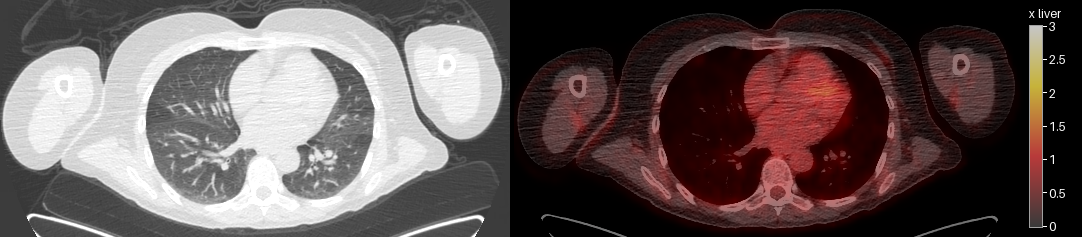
[18F]FDG PET/CT, transverse slice (lung window); CT on the left, PET fused with CT on the right.
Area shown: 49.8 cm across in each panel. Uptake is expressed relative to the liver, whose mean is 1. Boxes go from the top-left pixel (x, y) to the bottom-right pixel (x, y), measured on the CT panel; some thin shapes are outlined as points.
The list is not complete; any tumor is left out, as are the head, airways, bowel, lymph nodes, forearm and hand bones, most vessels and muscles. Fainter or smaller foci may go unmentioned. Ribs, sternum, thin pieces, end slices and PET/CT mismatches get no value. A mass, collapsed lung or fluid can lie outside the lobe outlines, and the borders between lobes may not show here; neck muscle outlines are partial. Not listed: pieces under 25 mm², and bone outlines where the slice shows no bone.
The slice passes through the chest.
[{"structure": "left lower lobe", "location": "(282, 134) to (372, 198)", "uptake": "mean uptake 0.3 times the liver's"}, {"structure": "right lower lobe", "location": "(146, 124) to (255, 204)", "uptake": "mean uptake 0.3 times the liver's"}, {"structure": "right middle lobe", "location": "(146, 55) to (244, 132)", "uptake": "mean uptake 0.2 times the liver's"}, {"structure": "left upper lobe", "location": "(310, 48) to (374, 140)", "uptake": "mean uptake 0.3 times the liver's"}, {"structure": "right upper lobe", "location": "outline (206, 47) (218, 47) (233, 52) (255, 52) (246, 58) (234, 54) (207, 55) (164, 72) (178, 59)"}, {"structure": "myocardium", "location": "(295, 79) to (336, 121)", "uptake": "mean uptake 1.1 times the liver's"}, {"structure": "left atrium", "location": "(244, 109) to (303, 147)", "uptake": "mean uptake 0.8 times the liver's"}, {"structure": "right atrium", "location": "(229, 62) to (262, 111)", "uptake": "mean uptake 0.8 times the liver's"}, {"structure": "left ventricle", "location": "(288, 92) to (302, 110)"}, {"structure": "right ventricle", "location": "(267, 54) to (319, 85)", "uptake": "mean uptake 0.8 times the liver's"}, {"structure": "aorta", "location": "(275, 150) to (298, 172) and (262, 82) to (284, 103)", "uptake": "mean uptake 0.8 times the liver's"}, {"structure": "left deep back muscles", "location": "(269, 206) to (303, 219)"}, {"structure": "right deep back muscles", "location": "(228, 205) to (260, 219)", "uptake": "mean uptake 0.4 times the liver's"}, {"structure": "left humerus", "location": "(438, 54) to (455, 74)", "uptake": "mean uptake 0.3 times the liver's"}, {"structure": "right humerus", "location": "(55, 75) to (72, 97)", "uptake": "mean uptake 0.3 times the liver's"}, {"structure": "left scapula", "location": "(365, 173) to (380, 192)"}, {"structure": "right scapula", "location": "(127, 167) to (155, 197)"}, {"structure": "sternum", "location": "(238, 37) to (275, 49)"}, {"structure": "vertebrae (parts of two levels)", "location": "(232, 159) to (296, 208) and (261, 208) to (267, 215)", "uptake": "mean uptake 0.7 times the liver's"}, {"structure": "right ribs", "location": "(144, 85) to (153, 101) and (138, 116) to (145, 131) and (144, 146) to (151, 165) and (161, 183) to (179, 202) and (204, 185) to (249, 210)"}, {"structure": "left ribs", "location": "(354, 62) to (365, 76) and (372, 96) to (379, 107) and (374, 122) to (379, 136) and (363, 152) to (371, 175) and (278, 185) to (282, 192) and (314, 196) to (342, 205)"}]